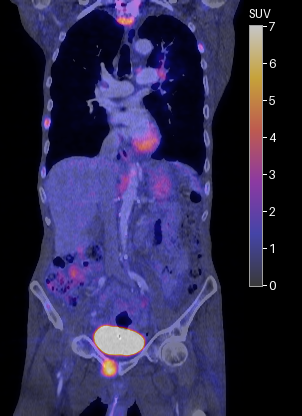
PET/CT with FDG, coronal view; PET fused with CT.
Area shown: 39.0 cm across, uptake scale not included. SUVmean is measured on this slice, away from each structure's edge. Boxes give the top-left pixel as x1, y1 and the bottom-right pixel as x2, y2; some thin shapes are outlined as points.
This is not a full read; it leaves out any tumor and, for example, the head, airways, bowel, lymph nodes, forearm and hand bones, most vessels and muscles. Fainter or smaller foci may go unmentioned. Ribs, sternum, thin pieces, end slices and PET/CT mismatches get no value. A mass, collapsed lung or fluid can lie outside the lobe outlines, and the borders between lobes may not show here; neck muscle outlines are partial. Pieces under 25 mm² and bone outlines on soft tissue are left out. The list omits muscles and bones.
The plane lies in the middle of the trunk.
On this slice:
Urinary bladder: x1=101 y1=345 x2=139 y2=357; peak above SUV 7, the top of the scale
Gallbladder: x1=88 y1=219 x2=97 y2=235
Liver: x1=46 y1=157 x2=100 y2=254 and x1=113 y1=163 x2=118 y2=179; SUVmean 1.3
Left lower lobe: x1=160 y1=90 x2=204 y2=170; SUVmean 0.3
Right lower lobe: x1=46 y1=122 x2=108 y2=168; SUVmean 0.2
Right middle lobe: x1=48 y1=94 x2=102 y2=140; SUVmean 0.3
Left upper lobe: x1=140 y1=15 x2=203 y2=93 and x1=144 y1=94 x2=163 y2=128 and x1=148 y1=54 x2=152 y2=63 and x1=166 y1=96 x2=170 y2=102; SUVmean 0.3
Right upper lobe: x1=50 y1=13 x2=120 y2=96; SUVmean 0.3
Pancreas: x1=148 y1=202 x2=156 y2=211
Spleen: x1=180 y1=165 x2=193 y2=186
Stomach: x1=147 y1=163 x2=173 y2=198; SUVmean 2.1
Myocardium: x1=139 y1=129 x2=159 y2=149; SUVmean 3.3
Left atrium: x1=111 y1=97 x2=149 y2=140; SUVmean 1.3
Right atrium: x1=108 y1=129 x2=116 y2=141
Aorta: x1=119 y1=163 x2=138 y2=246 and x1=135 y1=39 x2=151 y2=53; SUVmean 1.3
Left iliac artery: x1=127 y1=270 x2=147 y2=289; SUVmean 1.3
Right iliac artery: x1=98 y1=277 x2=104 y2=286 and x1=91 y1=311 x2=96 y2=316
Left iliac vein: x1=113 y1=266 x2=133 y2=286 and x1=150 y1=311 x2=155 y2=327; SUVmean 1.0
Right common iliac vein: x1=105 y1=266 x2=113 y2=274
Right iliac vein: x1=83 y1=315 x2=89 y2=325
Inferior vena cava: x1=95 y1=135 x2=118 y2=259; SUVmean 1.2
Pulmonary artery: x1=100 y1=77 x2=132 y2=96 and x1=137 y1=71 x2=157 y2=83; SUVmean 1.1
Increased uptake in or close to the urinary bladder lies at x1=93 y1=326 x2=143 y2=355; peak above SUV 7, the top of the scale.
A focus of increased uptake lies over the right pubic bone, at x1=103 y1=360 x2=115 y2=376; peak SUV 6.7 in this picture. A focus of increased uptake lies in the lower neck or upper chest, near the midline, next to the spine, at x1=116 y1=17 x2=133 y2=25; peak SUV 5.1 in this picture. Focal uptake in the chest, left of the midline, next to the pulmonary artery, at x1=158 y1=71 x2=164 y2=78: peak SUV 3.2 in this picture. At the edge of a vertebra, degenerative change or muscle can take up FDG; infection, inflammation or a tumor can look the same.